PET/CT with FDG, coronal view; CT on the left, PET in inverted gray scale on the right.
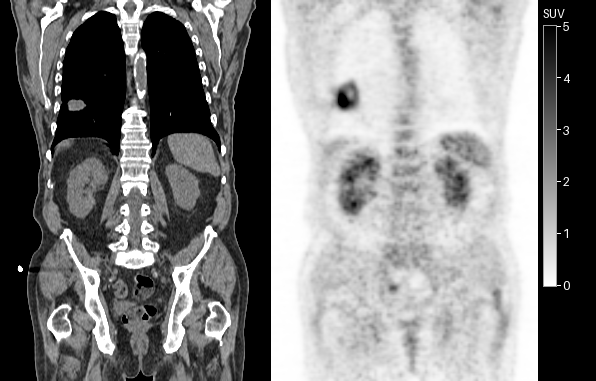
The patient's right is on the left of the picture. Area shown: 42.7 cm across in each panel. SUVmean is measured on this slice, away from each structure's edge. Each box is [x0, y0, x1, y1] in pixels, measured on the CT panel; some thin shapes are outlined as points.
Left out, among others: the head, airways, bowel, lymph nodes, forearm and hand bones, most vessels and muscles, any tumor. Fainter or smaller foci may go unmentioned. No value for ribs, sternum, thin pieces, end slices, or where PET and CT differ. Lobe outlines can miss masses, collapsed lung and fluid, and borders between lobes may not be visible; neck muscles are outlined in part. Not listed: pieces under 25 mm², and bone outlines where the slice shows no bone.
The plane lies in the back part of the trunk.
Outlined structures:
Left kidney: [165, 163, 199, 209]; SUVmean about 3.1
Right kidney: [67, 158, 106, 217]; SUVmean about 3.1
Liver: [57, 139, 72, 149]
Left lower lobe: [141, 38, 219, 153]; SUVmean about 0.4
Right lower lobe: [51, 53, 125, 155]; SUVmean about 0.4
Left upper lobe: [141, 11, 192, 48]; SUVmean about 0.4
Right upper lobe: [63, 11, 123, 72]; SUVmean about 0.4
Spleen: [167, 133, 220, 175]; SUVmean about 2.0
Aorta: [133, 51, 147, 100]; SUVmean about 1.7
Right gluteus maximus: [63, 358, 75, 374]
Left gluteus medius: [201, 238, 233, 299]; SUVmean about 1.2
Right gluteus medius: [40, 240, 68, 309]; SUVmean about 1.1
Left gluteus minimus: [191, 268, 203, 299]
Right gluteus minimus: [71, 265, 83, 297]
Left psoas: [151, 171, 166, 224]; SUVmean about 1.1
Left iliacus: [175, 238, 203, 266]; SUVmean about 1.0
Right psoas: [102, 173, 118, 224]; SUVmean about 1.0
Right iliacus: [73, 240, 98, 267]; SUVmean about 1.0
Left hip bone: outline 208,225 211,225 216,235 213,236 209,247 197,261 190,274 188,288 192,303 190,304 190,311 180,321 183,335 176,350 165,352 163,343 167,337 168,321 177,290 173,272 175,268 183,267 196,258 196,255 204,245 205,229; SUVmean about 1.3
Right hip bone: outline 63,229 70,231 70,241 78,260 85,267 94,270 98,276 96,294 103,308 108,337 114,345 111,354 102,352 95,339 92,331 95,323 85,309 85,283 76,263 69,254 63,238 60,237; SUVmean about 1.3
Sacrum: [116, 251, 152, 267]; SUVmean about 1.8
Right clavicle: [59, 0, 66, 3]
Left femur: [205, 302, 229, 344]; SUVmean about 0.8
Right femur: [47, 304, 70, 341]; SUVmean about 0.7
Left humerus: [213, 0, 229, 8]
Left scapula: outline 192,0 200,0 200,5 202,6 203,8 204,6 206,6 207,5 208,2 211,2 213,6 215,6 216,8 221,9 222,11 222,14 220,18 218,19 218,22 217,23 217,29 216,30 216,35 218,39 218,46 219,47 219,50 220,51 220,57 218,60 218,63 219,64 219,67 220,68 220,76 218,79 218,82 217,83 217,87 215,91 213,91 213,86 215,86 216,85 216,83 219,78 219,75 220,74 220,68 218,65 218,58 219,57 219,53 218,52 218,47 213,38 213,34 212,33 212,28 210,24 208,22 208,19 207,17 205,16 202,10 195,10 195,9 192,5; SUVmean about 1.2
Right scapula: outline 57,0 58,0 59,2 61,2 61,16 58,16 57,18 55,18 54,20 52,20 51,22 48,23 47,25 45,26 42,32 42,42 41,43 41,46 40,47 41,49 41,57 40,58 40,78 42,81 42,85 43,86 43,91 45,94 45,97 47,98 49,101 49,106 48,106 47,108 47,107 45,106 45,101 43,97 43,92 42,91 42,88 41,87 41,79 40,78 40,73 39,72 39,58 40,57 40,41 41,40 41,19 42,18 42,15 43,14 42,12 42,9 43,8 53,8 55,5 55,2 56,2; SUVmean about 1.1
Vertebrae (parts of 14 levels): [116, 0, 126, 5] and [133, 0, 142, 5] and [118, 6, 141, 23] and [123, 24, 138, 37] and [123, 38, 138, 50] and [126, 51, 134, 53] and [124, 109, 140, 113] and [121, 113, 143, 127] and [121, 128, 148, 142] and [120, 145, 150, 160] and [120, 163, 148, 179] and [123, 182, 146, 194] and [120, 205, 127, 213] and [142, 205, 148, 213] and [116, 220, 128, 234] and [141, 221, 152, 232] and [110, 236, 126, 250] and [142, 238, 157, 250]; SUVmean about 1.9
Right ribs: [106, 8, 117, 12] and [82, 13, 93, 20] and [66, 32, 70, 40] and [59, 49, 64, 57] and [57, 62, 61, 68] and [55, 73, 60, 82] and [55, 86, 59, 95] and [54, 103, 58, 112] and [51, 124, 54, 134] and [46, 150, 50, 160] and [47, 180, 51, 187]
Left ribs: outline 151,6 159,6 160,8 172,9 176,16 173,16 168,12 163,12 162,10 145,10 143,12 144,9 150,8 and [140, 21, 141, 25] and [185, 23, 190, 29] and [191, 36, 197, 44] and [196, 49, 201, 55] and [199, 62, 205, 70] and [202, 77, 207, 85] and [206, 94, 209, 102] and [210, 114, 215, 125] and [221, 145, 225, 155] and [222, 176, 225, 183]
On PET there is increased uptake at [186, 176, 190, 179], in or next to the left kidney (peak SUV 4.4 in this picture). On PET there is increased uptake at [76, 176, 81, 181], [80, 203, 84, 207] and [93, 160, 100, 164], in or next to the right kidney (brightest of these: peak SUV 4.8 in this picture).
There is a focus of increased uptake in the right lung field, in or next to the right lower lobe (peak over SUV 5, where the scale ends), at [66, 90, 82, 108].